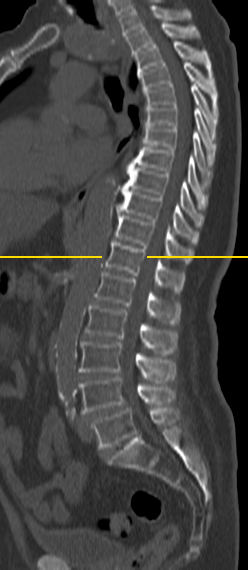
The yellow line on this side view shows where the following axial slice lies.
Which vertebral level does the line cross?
Level: T12.
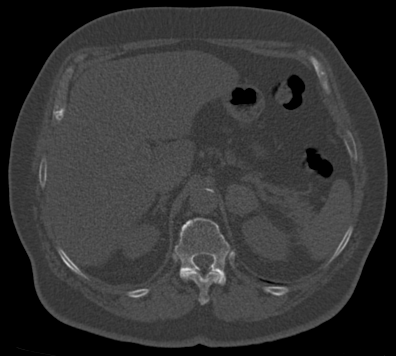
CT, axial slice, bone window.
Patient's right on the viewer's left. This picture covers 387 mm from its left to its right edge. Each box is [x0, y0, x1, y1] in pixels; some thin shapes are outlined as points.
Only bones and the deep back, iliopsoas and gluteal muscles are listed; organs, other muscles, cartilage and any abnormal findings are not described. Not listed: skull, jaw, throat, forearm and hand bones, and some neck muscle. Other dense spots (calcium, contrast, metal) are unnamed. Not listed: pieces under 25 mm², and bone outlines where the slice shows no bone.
Part of T11 at outline 190,271 196,271 202,279 205,279 210,271 219,276 219,282 217,279 207,286 205,293 209,299 204,304 199,301 199,285 193,279 183,278. T12: [174, 217, 229, 284]. Left paraspinal muscles: [213, 280, 275, 318]. Right paraspinal muscles: [123, 282, 195, 318]. Right ribs: [40, 156, 47, 186] and [58, 246, 81, 274] and [126, 290, 147, 296]. Left ribs at [344, 130, 355, 158] and [333, 223, 353, 257] and [228, 251, 234, 264] and [265, 286, 291, 294].